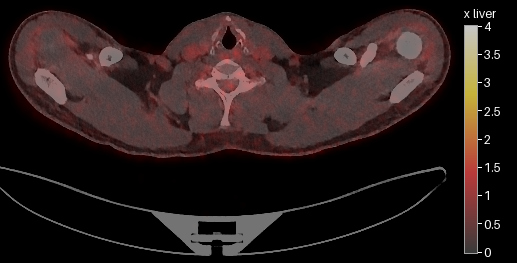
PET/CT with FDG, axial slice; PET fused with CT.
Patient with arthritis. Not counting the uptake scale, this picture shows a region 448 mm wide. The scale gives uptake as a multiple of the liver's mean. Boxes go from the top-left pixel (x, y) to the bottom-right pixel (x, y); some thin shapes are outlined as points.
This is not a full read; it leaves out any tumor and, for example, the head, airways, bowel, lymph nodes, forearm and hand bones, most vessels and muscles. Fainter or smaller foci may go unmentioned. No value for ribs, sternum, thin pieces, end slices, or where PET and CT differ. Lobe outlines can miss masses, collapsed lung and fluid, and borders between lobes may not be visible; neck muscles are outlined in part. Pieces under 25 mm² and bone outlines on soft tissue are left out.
The slice passes through the lower neck.
| Structure | Location | Uptake |
|---|---|---|
| right thyroid lobe | (203, 40) to (209, 49) | - |
| left deep back muscles (part) | (235, 95) to (263, 127) | mean uptake 0.3 times the liver's |
| right deep back muscles (part) | (192, 94) to (220, 123) | mean uptake 0.3 times the liver's |
| left clavicle | (334, 46) to (358, 64) | - |
| right clavicle | (99, 46) to (123, 65) | mean uptake 0.2 times the liver's |
| left humerus | (394, 28) to (424, 64) | mean uptake 0.1 times the liver's |
| right humerus | (41, 36) to (63, 62) | mean uptake 0.2 times the liver's |
| left scapula | outline (412, 65) (416, 65) (417, 72) (421, 73) (421, 81) (401, 101) (393, 105) (386, 104) (395, 86) (408, 78) and (359, 37) to (379, 68) | mean uptake 0.3 times the liver's |
| right scapula | (36, 62) to (69, 107) and (85, 50) to (101, 68) | mean uptake 0.4 times the liver's |
| cervical vertebra | outline (236, 66) (248, 79) (259, 77) (264, 82) (233, 99) (229, 111) (230, 125) (223, 127) (220, 125) (225, 111) (222, 99) (210, 88) (196, 87) (193, 82) (209, 79) (214, 68) (229, 73) | mean uptake 0.7 times the liver's |